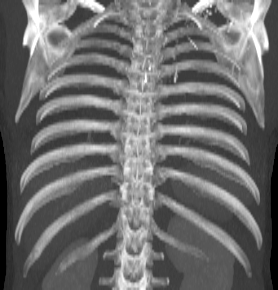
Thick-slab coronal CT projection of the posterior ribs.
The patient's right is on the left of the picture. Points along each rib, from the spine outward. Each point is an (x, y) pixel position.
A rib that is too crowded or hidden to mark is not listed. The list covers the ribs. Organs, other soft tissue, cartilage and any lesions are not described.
Right 1st rib: (117, 8) (98, 14)
Left 1st rib: (177, 8)
Right 2nd rib: (119, 18) (77, 27)
Left 2nd rib: (177, 18)
Right 3rd rib: (119, 31) (98, 28)
Left 3rd rib: (177, 32)
Right 4th rib: (118, 47) (98, 43) (78, 46)
Left 4th rib: (176, 50) (198, 45)
Right 5th rib: (116, 64) (96, 58) (75, 60)
Left 5th rib: (174, 67) (195, 64) (216, 68)
Right 6th rib: (113, 83) (92, 80) (72, 80)
Left 6th rib: (170, 90) (192, 87) (212, 88)
Right 7th rib: (110, 104) (89, 100) (69, 102)
Left 7th rib: (168, 110) (189, 108) (209, 110)
Right 8th rib: (108, 126) (87, 125) (66, 127)
Left 8th rib: (166, 128) (187, 130) (207, 135)
Right 9th rib: (107, 149) (86, 148) (66, 153)
Left 9th rib: (166, 150) (186, 152) (207, 159)
Right 10th rib: (107, 169) (87, 174) (66, 184)
Left 10th rib: (166, 173) (187, 178) (207, 189)
Right 11th rib: (107, 196) (86, 207) (64, 220)
Left 11th rib: (165, 200) (185, 213) (205, 226)
Right 12th rib: (104, 235) (83, 252) (62, 265)
Left 12th rib: (163, 236) (183, 247) (203, 256)